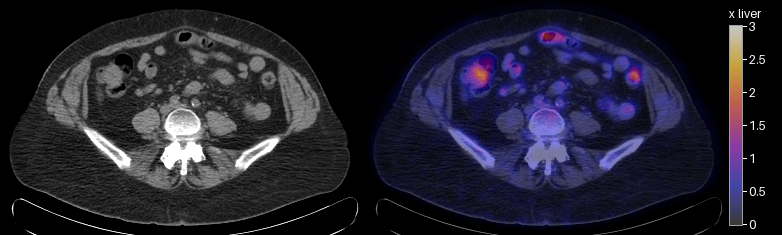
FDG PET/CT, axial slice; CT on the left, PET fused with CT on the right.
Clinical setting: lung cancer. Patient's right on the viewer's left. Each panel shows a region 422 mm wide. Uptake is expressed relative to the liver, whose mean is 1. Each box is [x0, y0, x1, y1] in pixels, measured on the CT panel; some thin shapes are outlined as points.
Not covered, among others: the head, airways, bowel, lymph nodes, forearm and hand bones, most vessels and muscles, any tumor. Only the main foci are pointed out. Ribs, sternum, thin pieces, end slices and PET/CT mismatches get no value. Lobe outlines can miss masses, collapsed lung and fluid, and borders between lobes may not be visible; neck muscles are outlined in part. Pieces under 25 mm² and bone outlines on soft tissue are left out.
Level of the iliac crests.
The left common iliac artery is at [191, 98, 199, 107]. Right common iliac artery at [170, 95, 178, 103]. The right common iliac vein is at [160, 104, 171, 114]. The left deep back muscles are at [189, 154, 233, 186], mean uptake 0.3 times the liver's. Right deep back muscles [130, 153, 177, 187]: mean uptake 0.3 times the liver's. Left psoas, [206, 112, 233, 134], mean uptake 0.3 times the liver's. Right psoas [134, 109, 159, 135]: mean uptake 0.3 times the liver's. Left ilium outline 274,137 278,140 269,151 257,157 244,169 236,166 245,151: mean uptake 0.5 times the liver's. Right ilium, outline 85,128 94,131 123,152 129,159 129,165 119,167 92,141, mean uptake 0.6 times the liver's. Vertebrae (parts of two levels) [165, 109, 199, 138] and [163, 144, 179, 159] and [197, 147, 202, 154] and [168, 153, 186, 174]: mean uptake 0.8 times the liver's.